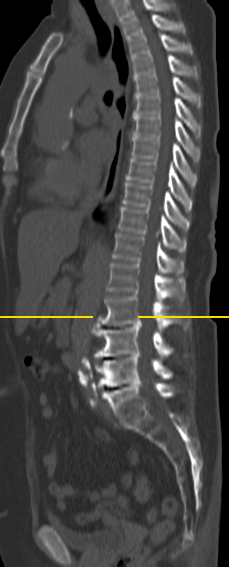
The yellow line on this side view shows where the following axial slice lies.
Level: L2.
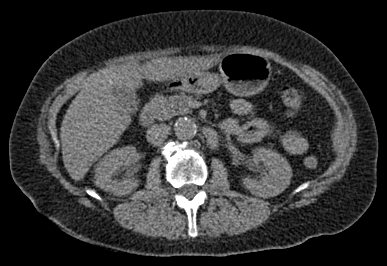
Axial CT, soft-tissue window.
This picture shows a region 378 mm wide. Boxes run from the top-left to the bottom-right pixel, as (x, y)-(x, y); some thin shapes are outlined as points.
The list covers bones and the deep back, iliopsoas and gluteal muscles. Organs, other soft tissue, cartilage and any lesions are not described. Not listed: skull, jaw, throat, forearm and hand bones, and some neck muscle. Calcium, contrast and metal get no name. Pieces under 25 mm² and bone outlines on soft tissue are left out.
Structures:
L2 vertebra: (163, 143)-(207, 186) and outline (202, 192) (204, 200) (196, 207) (194, 214) (196, 236) (191, 236) (188, 233) (188, 214) (178, 205) (177, 197) (191, 201)
Left 12th rib: (295, 183)-(308, 191)
Right 12th rib: (86, 189)-(99, 199)
Left deep back muscles: (200, 200)-(262, 236)
Right deep back muscles: (118, 206)-(185, 237)
Left psoas: (211, 160)-(228, 188)
Right psoas: (146, 163)-(161, 192)